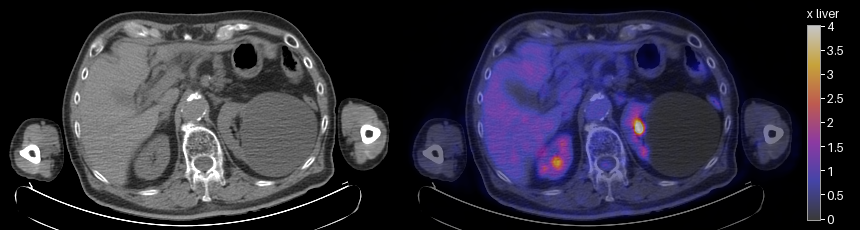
[18F]FDG PET/CT, axial view; left: CT; right: fused PET/CT.
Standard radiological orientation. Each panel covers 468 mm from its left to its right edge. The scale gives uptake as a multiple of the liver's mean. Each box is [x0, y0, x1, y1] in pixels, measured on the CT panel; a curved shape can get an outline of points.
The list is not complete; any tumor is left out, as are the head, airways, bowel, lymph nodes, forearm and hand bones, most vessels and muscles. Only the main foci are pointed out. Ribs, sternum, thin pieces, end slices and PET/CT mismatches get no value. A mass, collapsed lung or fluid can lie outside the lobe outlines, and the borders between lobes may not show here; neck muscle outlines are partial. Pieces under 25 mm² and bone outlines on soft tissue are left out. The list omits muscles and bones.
Abdomen.
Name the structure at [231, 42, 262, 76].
Stomach, mean uptake 0.4 times the liver's.
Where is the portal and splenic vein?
At [149, 76, 173, 98] and [203, 79, 208, 85].
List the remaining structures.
Liver: [78, 42, 166, 184] and [158, 47, 185, 57] and [190, 45, 227, 51]; mean uptake on this slice 1.0 times the whole liver's mean
Right kidney: [135, 134, 170, 179]; mean uptake 1.5 times the liver's
Aorta: [182, 95, 207, 119]; mean uptake 0.8 times the liver's
Left adrenal gland: [210, 94, 226, 105]
Gallbladder: [115, 93, 127, 103]
Pancreas: [210, 62, 226, 89] and [165, 63, 180, 76] and [183, 54, 207, 60]
Right adrenal gland: [158, 111, 170, 123]
Inferior vena cava: [158, 89, 177, 111]; mean uptake 0.9 times the liver's
Left kidney: [218, 102, 253, 157]; mean uptake 1.0 times the liver's
On PET there is increased uptake at [229, 117, 241, 135], in or next to the left kidney (peak over 4 x liver, where the scale ends). On PET there is increased uptake at [148, 156, 159, 168], in or next to the right kidney (peak uptake 3.2 times the liver's mean).